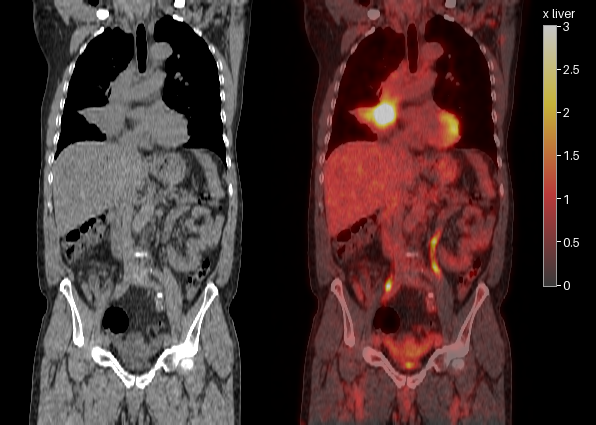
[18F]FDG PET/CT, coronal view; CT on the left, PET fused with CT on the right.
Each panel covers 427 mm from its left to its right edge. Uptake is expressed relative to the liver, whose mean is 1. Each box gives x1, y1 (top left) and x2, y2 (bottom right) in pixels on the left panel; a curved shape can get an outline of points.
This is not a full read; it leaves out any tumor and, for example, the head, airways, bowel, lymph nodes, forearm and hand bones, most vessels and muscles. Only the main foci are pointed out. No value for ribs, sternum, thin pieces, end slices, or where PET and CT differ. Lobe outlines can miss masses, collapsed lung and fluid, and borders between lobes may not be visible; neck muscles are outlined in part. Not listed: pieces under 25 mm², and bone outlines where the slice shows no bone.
The plane lies in the middle of the trunk.
[{"structure": "urinary bladder", "location": "x1=125 y1=359 x2=149 y2=368", "uptake": "peak uptake 1.9 times the liver's mean"}, {"structure": "liver", "location": "x1=53 y1=141 x2=144 y2=236", "uptake": "here 1.0 times the whole liver's mean"}, {"structure": "left lower lobe", "location": "x1=186 y1=128 x2=225 y2=161", "uptake": "mean uptake 0.2 times the liver's"}, {"structure": "right lower lobe", "location": "x1=55 y1=109 x2=105 y2=158", "uptake": "mean uptake 0.3 times the liver's"}, {"structure": "right middle lobe", "location": "x1=68 y1=106 x2=86 y2=111"}, {"structure": "left upper lobe", "location": "x1=155 y1=16 x2=221 y2=140", "uptake": "mean uptake 0.2 times the liver's"}, {"structure": "right upper lobe", "location": "x1=65 y1=28 x2=132 y2=111", "uptake": "mean uptake 0.3 times the liver's"}, {"structure": "pancreas", "location": "x1=168 y1=187 x2=197 y2=205", "uptake": "mean uptake 0.6 times the liver's"}, {"structure": "spleen", "location": "x1=195 y1=150 x2=224 y2=196", "uptake": "mean uptake 0.7 times the liver's"}, {"structure": "stomach", "location": "x1=150 y1=153 x2=185 y2=183", "uptake": "mean uptake 0.9 times the liver's"}, {"structure": "left thyroid lobe", "location": "x1=145 y1=3 x2=149 y2=18"}, {"structure": "right thyroid lobe", "location": "x1=125 y1=3 x2=130 y2=18"}, {"structure": "myocardium", "location": "outline 169,112 177,112 178,116 182,116 188,122 188,140 182,143 181,146 157,146 154,143 154,141 180,140 182,128 178,121 174,121 173,118 167,118", "uptake": "peak uptake 2.4 times the liver's mean"}, {"structure": "left atrium", "location": "x1=131 y1=106 x2=166 y2=136", "uptake": "mean uptake 0.8 times the liver's"}, {"structure": "right atrium", "location": "x1=128 y1=128 x2=144 y2=143"}, {"structure": "left ventricle", "location": "x1=155 y1=119 x2=181 y2=140", "uptake": "mean uptake 1.1 times the liver's"}, {"structure": "aorta", "location": "x1=132 y1=194 x2=154 y2=230 and x1=151 y1=44 x2=171 y2=58", "uptake": "mean uptake 0.7 times the liver's"}, {"structure": "left iliac artery", "location": "x1=156 y1=294 x2=163 y2=311"}, {"structure": "left common iliac artery", "location": "x1=150 y1=269 x2=162 y2=280"}, {"structure": "right iliac artery", "location": "x1=115 y1=284 x2=127 y2=299"}, {"structure": "right external iliac or femoral artery", "location": "x1=102 y1=334 x2=105 y2=340"}, {"structure": "left iliac vein", "location": "x1=135 y1=275 x2=152 y2=286"}, {"structure": "left external iliac vein", "location": "x1=163 y1=337 x2=169 y2=346"}, {"structure": "right common iliac vein", "location": "x1=123 y1=272 x2=131 y2=283"}, {"structure": "right external iliac or femoral vein", "location": "x1=103 y1=337 x2=108 y2=346"}, {"structure": "inferior vena cava", "location": "x1=121 y1=178 x2=135 y2=261 and x1=118 y1=134 x2=138 y2=158", "uptake": "mean uptake 0.8 times the liver's"}, {"structure": "pulmonary artery", "location": "x1=122 y1=72 x2=164 y2=102", "uptake": "mean uptake 0.8 times the liver's"}, {"structure": "left gluteus medius", "location": "x1=211 y1=300 x2=230 y2=358", "uptake": "mean uptake 0.3 times the liver's"}, {"structure": "right gluteus medius", "location": "x1=44 y1=303 x2=63 y2=349", "uptake": "mean uptake 0.3 times the liver's"}, {"structure": "left gluteus minimus", "location": "x1=202 y1=312 x2=215 y2=361", "uptake": "mean uptake 0.3 times the liver's"}, {"structure": "right gluteus minimus", "location": "x1=61 y1=297 x2=70 y2=343", "uptake": "mean uptake 0.3 times the liver's"}, {"structure": "left iliopsoas", "location": "x1=161 y1=269 x2=203 y2=343 and x1=186 y1=369 x2=204 y2=396", "uptake": "mean uptake 0.3 times the liver's"}, {"structure": "right iliopsoas", "location": "x1=74 y1=294 x2=106 y2=346 and x1=69 y1=362 x2=86 y2=383", "uptake": "mean uptake 0.3 times the liver's"}, {"structure": "left ilium, acetabulum and pubic bone", "location": "outline 211,281 216,287 217,293 202,316 196,352 185,352 175,368 169,368 168,371 165,371 164,368 156,368 151,380 145,383 141,390 140,386 136,386 136,378 139,375 147,375 148,372 151,372 165,350 171,350 172,347 178,347 179,344 185,343 191,325 202,308 205,299 205,287", "uptake": "mean uptake 0.5 times the liver's"}, {"structure": "right ilium", "location": "outline 64,278 69,281 72,299 80,319 83,337 82,346 78,346 73,340 73,316 70,303 60,290 60,284", "uptake": "mean uptake 0.6 times the liver's"}, {"structure": "right acetabulum and pubic bone", "location": "outline 95,347 110,353 118,362 120,368 127,372 128,375 132,375 132,386 126,386 125,381 110,365 98,365 92,355 92,350", "uptake": "mean uptake 0.6 times the liver's"}, {"structure": "left clavicle", "location": "x1=175 y1=0 x2=183 y2=8"}, {"structure": "right clavicle", "location": "x1=97 y1=12 x2=108 y2=18"}, {"structure": "left femur", "location": "x1=180 y1=356 x2=193 y2=371"}, {"structure": "right ribs", "location": "x1=94 y1=28 x2=102 y2=36 and x1=80 y1=44 x2=85 y2=52 and x1=69 y1=62 x2=73 y2=71 and x1=64 y1=81 x2=67 y2=90 and x1=60 y1=100 x2=64 y2=108 and x1=56 y1=116 x2=60 y2=124 and x1=54 y1=134 x2=58 y2=143 and x1=48 y1=153 x2=53 y2=165 and x1=48 y1=175 x2=51 y2=183"}, {"structure": "left ribs", "location": "x1=173 y1=16 x2=182 y2=21 and x1=194 y1=28 x2=200 y2=36 and x1=209 y1=47 x2=214 y2=52 and x1=217 y1=62 x2=221 y2=68 and x1=219 y1=75 x2=223 y2=83 and x1=220 y1=91 x2=224 y2=99 and x1=221 y1=112 x2=225 y2=121 and x1=223 y1=134 x2=227 y2=146 and x1=226 y1=156 x2=230 y2=168 and x1=229 y1=184 x2=232 y2=196"}]
An area of increased uptake lies in the chest, right of the midline, next to the right upper lobe, covering x1=88 y1=91 x2=125 y2=127; peak above 3 times the liver's mean, the top of the scale. A focus of increased uptake lies at the edge of the right iliac artery, at x1=114 y1=281 x2=119 y2=290; peak above 3 times the liver's mean, the top of the scale.
There is increased uptake outside the named organs at x1=161 y1=237 x2=164 y2=246 (peak uptake 2.6 times the liver's mean). Uptake is also increased at x1=161 y1=262 x2=166 y2=271 (peak uptake 2.7 times the liver's mean).